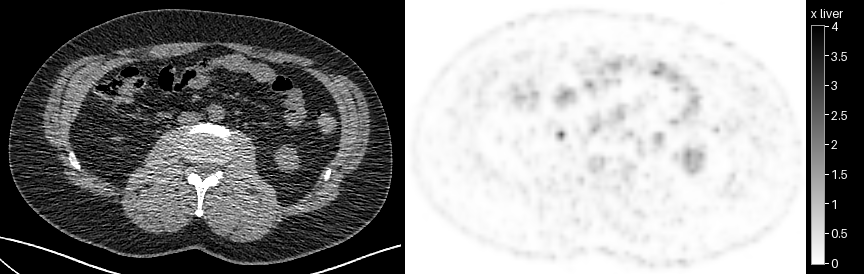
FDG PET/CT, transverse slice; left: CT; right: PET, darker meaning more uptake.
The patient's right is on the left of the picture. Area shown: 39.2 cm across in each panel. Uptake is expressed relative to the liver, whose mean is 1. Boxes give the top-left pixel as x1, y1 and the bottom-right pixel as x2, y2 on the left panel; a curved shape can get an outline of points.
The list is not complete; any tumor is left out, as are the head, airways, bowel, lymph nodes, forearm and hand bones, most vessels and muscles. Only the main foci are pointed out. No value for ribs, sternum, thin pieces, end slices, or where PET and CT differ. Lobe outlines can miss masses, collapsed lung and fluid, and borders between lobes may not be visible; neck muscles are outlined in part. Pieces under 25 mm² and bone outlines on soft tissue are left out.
Abdominal level.
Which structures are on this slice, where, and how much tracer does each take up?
Outlined structures:
Left kidney: x1=273 y1=144 x2=301 y2=173; mean uptake 1.1 times the liver's
Right kidney: x1=109 y1=133 x2=125 y2=144
Aorta: x1=207 y1=104 x2=224 y2=121; mean uptake 0.9 times the liver's
Inferior vena cava: x1=178 y1=111 x2=198 y2=124
Left deep back muscles: x1=208 y1=185 x2=271 y2=238; mean uptake 0.1 times the liver's
Right deep back muscles: x1=126 y1=182 x2=194 y2=228; mean uptake 0.2 times the liver's
Left psoas: x1=231 y1=131 x2=254 y2=175; mean uptake 0.2 times the liver's
Right psoas: x1=148 y1=131 x2=180 y2=170; mean uptake 0.2 times the liver's
Vertebrae (parts of two levels): x1=192 y1=123 x2=228 y2=135 and x1=217 y1=171 x2=222 y2=178 and outline 191,174 196,174 201,182 211,176 216,177 217,180 216,184 209,185 203,192 200,205 202,215 195,213 198,208 198,194 195,185 189,182 188,177
Right rib: x1=69 y1=152 x2=79 y2=167
Left rib: x1=325 y1=169 x2=330 y2=178